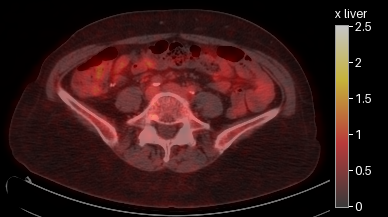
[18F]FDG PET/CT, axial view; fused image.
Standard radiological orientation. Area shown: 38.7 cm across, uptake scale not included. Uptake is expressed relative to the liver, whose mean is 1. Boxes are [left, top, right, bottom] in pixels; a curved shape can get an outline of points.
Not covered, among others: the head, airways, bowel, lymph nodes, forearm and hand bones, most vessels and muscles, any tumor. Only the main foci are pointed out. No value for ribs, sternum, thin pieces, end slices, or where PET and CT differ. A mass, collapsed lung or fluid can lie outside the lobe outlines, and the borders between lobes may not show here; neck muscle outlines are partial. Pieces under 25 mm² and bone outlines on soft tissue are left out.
Level of the iliac crests.
| Structure | Location | Uptake |
|---|---|---|
| left iliac artery | [185, 85, 196, 94] | - |
| right iliac artery | [151, 76, 162, 85] | - |
| left common iliac vein | [163, 83, 186, 98] | - |
| right common iliac vein | [145, 86, 155, 98] | - |
| left paraspinal muscles | [172, 144, 213, 171] | about 0.3 x liver |
| right paraspinal muscles | [118, 135, 161, 169] | about 0.3 x liver |
| right gluteus medius | [71, 112, 94, 132] | - |
| left psoas muscle | [195, 92, 221, 116] | about 0.3 x liver |
| right psoas muscle | [115, 87, 141, 111] | about 0.4 x liver |
| left iliac bone | outline 277,108 273,117 241,133 222,152 215,147 215,141 225,130 | about 0.7 x liver |
| right iliac bone | outline 59,88 108,123 114,129 117,142 112,146 107,144 96,128 60,97 | about 0.7 x liver |
| sacrum | [139, 130, 145, 136] | - |
| vertebra | outline 164,93 183,99 191,114 208,126 185,130 190,144 173,144 169,148 166,161 165,150 160,144 141,144 141,140 150,131 161,140 174,140 183,130 184,124 180,121 165,124 153,119 146,126 128,123 142,113 156,95 | about 0.7 x liver |